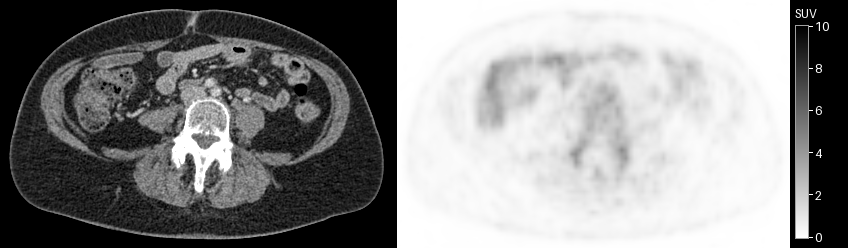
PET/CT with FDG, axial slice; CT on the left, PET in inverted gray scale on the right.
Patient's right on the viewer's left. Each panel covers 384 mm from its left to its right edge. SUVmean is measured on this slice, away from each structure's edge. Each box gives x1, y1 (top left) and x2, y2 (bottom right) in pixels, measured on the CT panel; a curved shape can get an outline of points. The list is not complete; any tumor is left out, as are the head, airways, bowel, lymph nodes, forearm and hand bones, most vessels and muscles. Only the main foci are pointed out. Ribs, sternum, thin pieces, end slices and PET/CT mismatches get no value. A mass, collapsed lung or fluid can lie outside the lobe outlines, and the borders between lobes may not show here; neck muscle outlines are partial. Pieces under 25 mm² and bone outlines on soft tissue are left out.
The slice passes through the abdomen.
| Structure | Location | Uptake |
|---|---|---|
| left common iliac artery | x1=211 y1=87 x2=219 y2=95 | - |
| right common iliac artery | x1=205 y1=79 x2=213 y2=88 | - |
| inferior vena cava | x1=191 y1=87 x2=204 y2=95 | - |
| left deep back muscles | x1=208 y1=156 x2=267 y2=206 | SUVmean 1.0 |
| right deep back muscles | x1=134 y1=153 x2=191 y2=203 | SUVmean 1.0 |
| left psoas | x1=234 y1=102 x2=262 y2=138 | SUVmean 1.1 |
| right psoas | x1=142 y1=105 x2=178 y2=131 | SUVmean 1.0 |
| vertebrae (parts of two levels) | x1=174 y1=99 x2=231 y2=191 and x1=172 y1=149 x2=178 y2=160 and x1=226 y1=150 x2=230 y2=166 | SUVmean 2.4 |